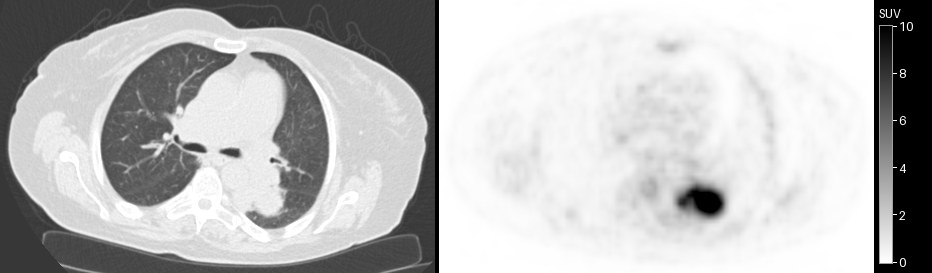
18F-FDG PET/CT, axial slice (lung window); CT on the left, PET in inverted gray scale on the right.
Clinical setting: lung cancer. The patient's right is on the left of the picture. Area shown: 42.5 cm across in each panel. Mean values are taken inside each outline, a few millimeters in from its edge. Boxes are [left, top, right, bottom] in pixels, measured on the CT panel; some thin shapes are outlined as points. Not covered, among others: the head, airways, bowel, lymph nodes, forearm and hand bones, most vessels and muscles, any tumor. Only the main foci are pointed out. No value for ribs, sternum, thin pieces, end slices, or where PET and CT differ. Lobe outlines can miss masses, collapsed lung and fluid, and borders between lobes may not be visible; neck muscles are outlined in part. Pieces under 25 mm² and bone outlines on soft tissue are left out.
Chest.
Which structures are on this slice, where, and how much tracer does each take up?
Structures:
Lower lobe of the left lung: outline 287,190 297,190 298,192 312,193 313,195 316,195 316,199 314,200 312,205 303,213 302,216 298,217 296,220 293,220 292,222 287,223 286,225 280,226 279,228 263,228 262,226 257,225 256,223 252,221 248,217 249,218 253,217 254,219 256,218 261,221 276,220 280,218 287,211 288,198 286,193 285,194 285,204 283,204 284,196
Lower lobe of the right lung: outline 193,156 199,166 189,182 169,199 141,206 121,197 165,177 188,163; mean SUV 0.5
Upper lobe of the left lung: [250, 52, 328, 194]; mean SUV 0.5
Upper lobe of the right lung: [101, 43, 236, 196]; mean SUV 0.4
Aorta: [200, 75, 236, 109] and [221, 163, 248, 191]; mean SUV 1.2
Pulmonary artery: [189, 75, 276, 176]; mean SUV 1.1
Left paraspinal muscles: [204, 221, 240, 242]; mean SUV 1.1
Right paraspinal muscles: [161, 217, 194, 232]; mean SUV 0.7
Left scapula: [317, 192, 357, 231]
Right scapula: outline 62,152 70,152 76,156 80,178 104,208 106,216 101,215 99,205 81,184 75,165 71,161 63,161 60,158
Sternum: [214, 38, 246, 52]
Vertebrae (parts of two levels): outline 204,169 212,170 219,178 222,189 219,205 234,217 234,228 229,228 216,217 197,216 194,212 179,217 167,216 170,210 190,202 193,180 and [197, 217, 205, 229]; mean SUV 2.2
Right ribs: [93, 133, 102, 183] and [159, 187, 191, 212] and [116, 203, 142, 219]
Left ribs: outline 309,75 325,95 333,118 334,163 326,183 330,155 329,127 323,103 310,82 and [284, 213, 312, 237] and [236, 215, 266, 240]
A focus of increased uptake lies in the chest, left of the midline, next to the lower lobe of the left lung and a left rib, at [234, 178, 287, 220]; peak above the display maximum of SUV 10.